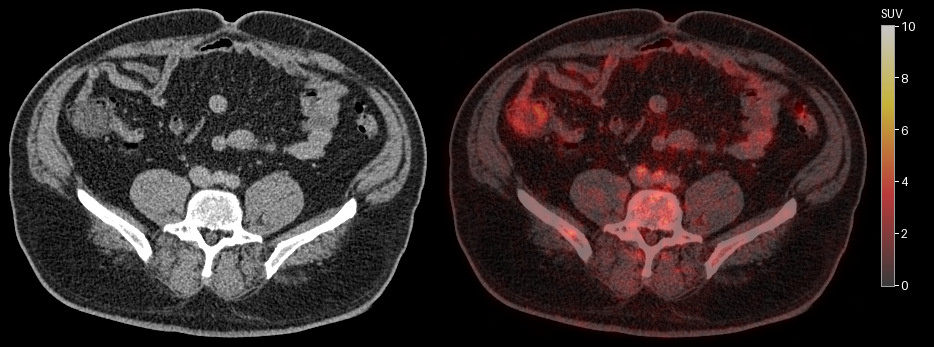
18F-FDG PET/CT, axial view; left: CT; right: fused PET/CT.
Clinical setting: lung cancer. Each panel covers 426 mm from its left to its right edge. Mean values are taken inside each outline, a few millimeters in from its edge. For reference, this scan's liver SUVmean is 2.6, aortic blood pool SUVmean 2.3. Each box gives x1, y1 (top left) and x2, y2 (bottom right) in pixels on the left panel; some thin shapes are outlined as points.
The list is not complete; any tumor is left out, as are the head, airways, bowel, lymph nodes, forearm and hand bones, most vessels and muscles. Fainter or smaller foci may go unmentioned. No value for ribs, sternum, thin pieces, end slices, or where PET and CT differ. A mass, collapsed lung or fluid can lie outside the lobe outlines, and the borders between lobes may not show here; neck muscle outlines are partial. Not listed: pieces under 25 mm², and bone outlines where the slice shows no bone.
Lower abdomen, at the iliac crests.
| Structure | Location | Uptake |
|---|---|---|
| left common iliac artery | x1=226 y1=174 x2=240 y2=188 | - |
| right common iliac artery | x1=212 y1=171 x2=225 y2=182 | - |
| inferior vena cava | x1=189 y1=166 x2=210 y2=185 | SUVmean about 2.7, similar to the liver |
| left deep back muscles | x1=215 y1=252 x2=259 y2=296 | SUVmean about 1.3 |
| right deep back muscles | x1=157 y1=242 x2=202 y2=292 | SUVmean about 1.2 |
| left gluteus medius | x1=285 y1=223 x2=351 y2=267 | SUVmean about 0.7 |
| right gluteus medius | x1=86 y1=216 x2=131 y2=251 | SUVmean about 0.6 |
| left psoas | x1=245 y1=174 x2=299 y2=228 | SUVmean about 1.0 |
| left iliacus | x1=283 y1=225 x2=302 y2=236 | - |
| right psoas | x1=131 y1=169 x2=188 y2=221 | SUVmean about 1.0 |
| right iliacus | x1=111 y1=206 x2=137 y2=224 | - |
| left ilium | outline 351,199 356,202 353,216 295,248 270,278 266,278 265,262 278,243 327,222 | SUVmean about 1.6 |
| right ilium | outline 77,188 142,232 151,249 147,262 117,228 98,218 78,199 | SUVmean about 1.7 |
| vertebra | outline 203,191 228,192 234,196 239,208 240,227 260,237 260,241 223,245 211,259 208,276 201,275 206,252 197,240 180,238 165,230 166,225 180,223 186,218 192,200 | SUVmean about 2.7 |